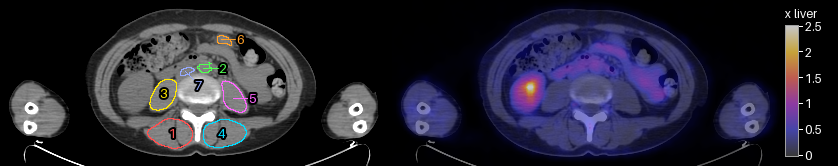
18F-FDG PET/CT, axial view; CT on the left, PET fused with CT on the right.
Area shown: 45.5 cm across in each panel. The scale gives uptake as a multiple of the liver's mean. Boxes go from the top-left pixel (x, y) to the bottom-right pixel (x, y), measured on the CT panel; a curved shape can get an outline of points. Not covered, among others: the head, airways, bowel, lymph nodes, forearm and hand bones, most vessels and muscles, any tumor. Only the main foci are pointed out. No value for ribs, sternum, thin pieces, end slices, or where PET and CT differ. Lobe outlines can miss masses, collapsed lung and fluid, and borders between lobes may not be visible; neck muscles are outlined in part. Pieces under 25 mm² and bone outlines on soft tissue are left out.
The slice passes through the abdomen.
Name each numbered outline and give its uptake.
1: right deep back muscles, mean uptake 0.3 times the liver's
2: aorta
3: right psoas, mean uptake 0.3 times the liver's
4: left deep back muscles, mean uptake 0.2 times the liver's
5: left psoas, mean uptake 0.2 times the liver's
6: stomach
7: inferior vena cava
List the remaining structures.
Right kidney: (118, 73) to (153, 111); mean uptake 1.4 times the liver's
Vertebra: outline (185, 112) (198, 118) (208, 113) (213, 115) (211, 120) (205, 120) (202, 123) (198, 140) (195, 140) (194, 124) (183, 117)
On PET there is increased uptake at (134, 83) to (141, 92), in or next to the right kidney (peak above 2.5 times the liver's mean, the top of the scale).